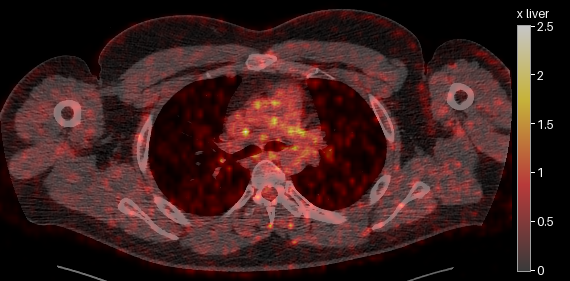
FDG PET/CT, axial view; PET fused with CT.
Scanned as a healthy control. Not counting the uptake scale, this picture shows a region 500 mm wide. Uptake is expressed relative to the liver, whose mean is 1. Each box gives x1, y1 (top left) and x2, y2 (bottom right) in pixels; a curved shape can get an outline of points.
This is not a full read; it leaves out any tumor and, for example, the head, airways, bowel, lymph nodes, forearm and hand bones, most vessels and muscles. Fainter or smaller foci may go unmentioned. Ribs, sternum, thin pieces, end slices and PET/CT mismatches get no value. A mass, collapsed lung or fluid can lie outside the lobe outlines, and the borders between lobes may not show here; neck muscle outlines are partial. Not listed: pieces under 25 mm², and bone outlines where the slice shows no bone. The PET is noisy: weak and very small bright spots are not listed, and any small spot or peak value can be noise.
The slice passes through the chest.
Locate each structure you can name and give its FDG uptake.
On this slice:
Left lower lobe: x1=292 y1=172 x2=352 y2=208; mean uptake 0.3 times the liver's
Right lower lobe: x1=207 y1=178 x2=248 y2=214
Left upper lobe: x1=302 y1=80 x2=384 y2=201; mean uptake 0.3 times the liver's
Right upper lobe: x1=150 y1=79 x2=248 y2=214; mean uptake 0.3 times the liver's
Aorta: x1=245 y1=99 x2=272 y2=125 and x1=281 y1=148 x2=306 y2=173; mean uptake 0.8 times the liver's
Pulmonary artery: outline 281,89 296,90 299,95 300,128 316,150 314,159 307,159 303,151 283,136 235,145 274,119 272,97; mean uptake 0.9 times the liver's
Left deep back muscles: x1=277 y1=209 x2=307 y2=233; mean uptake 0.5 times the liver's
Right deep back muscles: x1=235 y1=209 x2=267 y2=234; mean uptake 0.3 times the liver's
Left humerus: x1=447 y1=83 x2=473 y2=109; mean uptake 0.3 times the liver's
Right humerus: x1=53 y1=99 x2=81 y2=126; mean uptake 0.3 times the liver's
Left scapula: outline 418,181 427,185 427,192 407,202 386,223 373,228 395,210; mean uptake 0.4 times the liver's
Right scapula: outline 126,197 157,226 176,237 170,238 160,234 140,217 122,212 118,205; mean uptake 0.4 times the liver's
Sternum: x1=246 y1=54 x2=276 y2=70
Vertebrae (parts of two levels): x1=252 y1=160 x2=283 y2=186 and outline 261,186 260,196 268,201 273,201 278,196 274,186 282,186 283,194 299,207 299,216 292,214 280,202 266,205 254,200 258,187 and x1=268 y1=207 x2=274 y2=223; mean uptake 0.6 times the liver's
Right ribs: x1=137 y1=115 x2=151 y2=169 and x1=224 y1=184 x2=253 y2=217 and x1=155 y1=197 x2=188 y2=223
Left ribs: x1=317 y1=70 x2=324 y2=74 and outline 369,95 379,101 387,112 393,129 393,139 389,139 381,128 and x1=371 y1=175 x2=390 y2=202 and outline 288,181 312,205 336,212 345,220 332,223 305,215 287,193 285,186